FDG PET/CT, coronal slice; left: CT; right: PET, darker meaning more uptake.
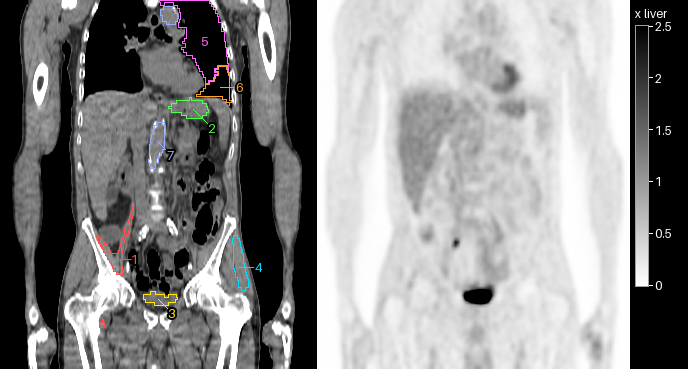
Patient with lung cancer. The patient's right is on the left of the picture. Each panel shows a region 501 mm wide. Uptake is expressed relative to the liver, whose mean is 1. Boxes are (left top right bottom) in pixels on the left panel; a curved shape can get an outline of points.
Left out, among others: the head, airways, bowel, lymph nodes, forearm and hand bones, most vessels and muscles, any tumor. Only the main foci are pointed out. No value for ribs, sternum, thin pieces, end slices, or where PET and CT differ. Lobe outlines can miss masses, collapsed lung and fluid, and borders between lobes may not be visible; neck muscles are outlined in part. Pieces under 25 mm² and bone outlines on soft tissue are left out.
The plane lies in the middle of the trunk.
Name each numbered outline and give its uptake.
1: right iliopsoas muscle, about 0.3 x liver
2: stomach with its contents, about 1.0 x liver
3: bladder, peak above the display maximum of 2.5 x liver
4: left gluteus medius, about 0.3 x liver
5: upper lobe of the left lung, about 0.2 x liver
6: lower lobe of the left lung, about 0.3 x liver
7: aorta, about 0.8 x liver
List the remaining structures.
Left adrenal: (172 131 175 143)
Gallbladder: (109 175 115 180)
Liver: (82 91 157 218); mean uptake on this slice 1.0 times the whole liver's mean
Lower lobe of the right lung: (83 56 140 96); about 0.3 x liver
Middle lobe of the right lung: (86 47 134 68)
Upper lobe of the right lung: (86 0 147 55); about 0.2 x liver
Pancreas: (179 125 198 143); about 0.5 x liver
Spleen: (209 97 229 146); about 0.6 x liver
Heart muscle: (173 66 202 96)
Left atrium: (143 50 184 83); about 0.7 x liver
Left ventricle: (175 72 193 87)
Left iliac artery: (166 219 177 234) and (188 263 191 271)
Right iliac artery: (137 225 147 240) and (125 263 128 271)
Left iliac vein: (151 222 166 234)
Left external iliac vein: (185 269 191 277)
Right common iliac vein: (137 216 145 227)
Right iliac or femoral vein: (126 272 129 277)
IVC: (130 119 147 212) and (139 88 152 105); about 0.8 x liver
Pulmonary artery: (169 28 181 37) and (130 44 144 49)
Right gluteus medius: (64 235 85 296); about 0.4 x liver
Left gluteus minimus: (222 241 236 290); about 0.3 x liver
Right gluteus minimus: (77 241 95 293); about 0.3 x liver
Left iliopsoas muscle: outline 219,228 222,228 221,240 208,256 207,262 204,263 201,271 197,271 195,274 193,271 192,244 195,244 197,250 201,250 205,244 210,244 214,240 and (211 319 218 330); about 0.3 x liver
Left iliac bone and acetabulum: outline 227,216 230,219 234,219 235,227 229,237 226,238 221,253 218,266 219,280 208,280 202,290 196,294 195,302 192,302 191,305 186,305 184,302 185,288 195,275 203,271 208,260 211,259 212,253 221,240; about 0.3 x liver
Left body of the pubic bone: (160 310 173 327); about 0.5 x liver
Right iliac bone and acetabulum: outline 85,219 89,219 94,237 106,256 112,271 120,275 133,291 134,302 131,305 123,305 120,294 116,293 115,290 111,290 110,287 98,287 99,266 97,265 94,247 82,224; about 0.4 x liver
Right pubis: (143 310 156 327)
Left femur: (197 285 250 368); about 0.2 x liver
Right femur: (64 285 118 368); about 0.2 x liver
Left humerus: (259 13 275 80) and (253 0 263 8); about 0.1 x liver
Right humerus: (34 63 47 108); about 0.2 x liver
Left scapula: (241 0 247 2)
Right scapula: (61 0 76 8)
Vertebrae (parts of three levels): (147 0 157 2) and (150 3 154 5) and (151 191 158 199) and (152 203 160 209)
Right ribs: (92 3 97 15) and (84 31 87 40) and (80 53 84 65) and (80 69 84 77) and (80 84 82 99) and (78 113 81 127) and (78 134 80 143) and (78 163 79 168)
Left ribs: (211 0 216 8) and (222 22 226 30) and (227 47 232 58) and (230 72 234 80) and (232 91 235 105) and (233 116 236 130) and (229 144 233 158)